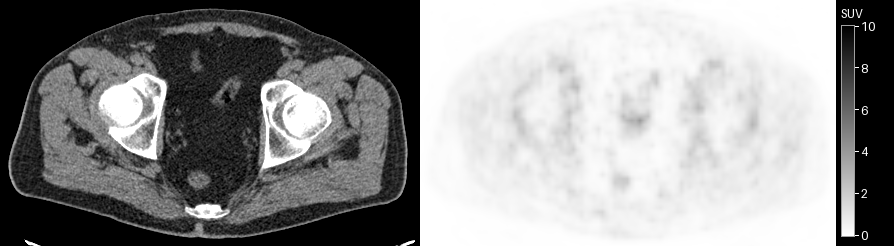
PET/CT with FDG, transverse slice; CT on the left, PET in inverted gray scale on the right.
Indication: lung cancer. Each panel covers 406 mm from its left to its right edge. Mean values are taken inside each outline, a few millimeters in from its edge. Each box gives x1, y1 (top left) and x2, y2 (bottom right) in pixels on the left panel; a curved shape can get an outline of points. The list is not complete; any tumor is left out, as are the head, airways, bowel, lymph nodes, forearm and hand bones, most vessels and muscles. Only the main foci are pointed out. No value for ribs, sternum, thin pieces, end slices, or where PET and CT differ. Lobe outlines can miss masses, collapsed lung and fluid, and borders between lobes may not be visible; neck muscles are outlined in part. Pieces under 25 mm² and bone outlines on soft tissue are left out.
Pelvic level.
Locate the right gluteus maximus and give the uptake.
At x1=47 y1=154 x2=178 y2=217; SUVmean about 0.6.
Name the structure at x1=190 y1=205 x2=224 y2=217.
Coccyx or lowest sacrum, SUVmean about 0.6.
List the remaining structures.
Left hip bone around the acetabulum: x1=261 y1=80 x2=311 y2=168; SUVmean about 1.4
Right gluteus minimus: outline 78,109 103,129 110,138 110,143 104,145 79,127 73,119 73,114; SUVmean about 1.1
Right external iliac or femoral vein: x1=144 y1=60 x2=155 y2=73
Right ilium and acetabulum: x1=110 y1=74 x2=166 y2=159; SUVmean about 1.3
Left iliopsoas: x1=295 y1=61 x2=339 y2=88; SUVmean about 0.8
Left gluteus minimus: outline 352,108 357,114 354,127 334,147 328,151 321,151 345,122
Right femur: x1=98 y1=82 x2=143 y2=127; SUVmean about 0.6
Left gluteus maximus: x1=233 y1=168 x2=378 y2=220; SUVmean about 0.7
Right iliopsoas: x1=88 y1=51 x2=134 y2=77; SUVmean about 0.8
Right external iliac or femoral artery: x1=130 y1=54 x2=141 y2=63
Left gluteus medius: x1=333 y1=134 x2=374 y2=168; SUVmean about 0.9
Left external iliac or femoral artery: x1=292 y1=60 x2=303 y2=70
Right gluteus medius: x1=39 y1=97 x2=83 y2=156; SUVmean about 0.9
Left femur: x1=281 y1=91 x2=331 y2=141; SUVmean about 0.6
Left external iliac or femoral vein: x1=276 y1=64 x2=291 y2=77